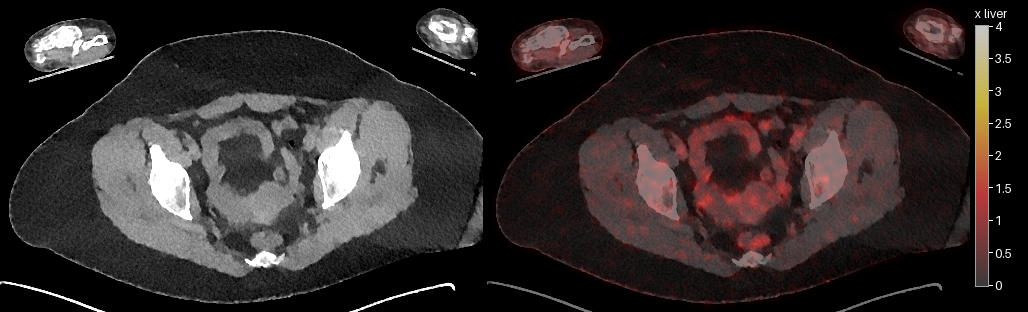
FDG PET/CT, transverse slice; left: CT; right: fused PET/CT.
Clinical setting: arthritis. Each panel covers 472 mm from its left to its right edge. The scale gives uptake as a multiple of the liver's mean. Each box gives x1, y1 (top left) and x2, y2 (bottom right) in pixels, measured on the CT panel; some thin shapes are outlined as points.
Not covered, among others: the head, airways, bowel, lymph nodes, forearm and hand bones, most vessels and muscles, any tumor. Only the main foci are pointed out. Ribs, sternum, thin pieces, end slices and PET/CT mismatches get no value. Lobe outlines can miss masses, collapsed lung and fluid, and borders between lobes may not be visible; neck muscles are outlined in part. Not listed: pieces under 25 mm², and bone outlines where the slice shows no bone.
Pelvic level.
On this slice:
Left external iliac or femoral artery: x1=311 y1=125 x2=319 y2=133
Right external iliac or femoral artery: x1=183 y1=136 x2=193 y2=147
Left external iliac or femoral vein: x1=303 y1=133 x2=315 y2=150
Right external iliac or femoral vein: x1=189 y1=144 x2=201 y2=159
Left gluteus maximus: outline 405,177 410,182 411,196 395,215 343,241 318,260 301,267 289,266 286,257 305,237 345,211 375,199; mean uptake 0.2 times the liver's
Right gluteus maximus: outline 103,196 146,221 198,237 238,259 242,269 238,273 225,272 134,240 106,215; mean uptake 0.2 times the liver's
Left gluteus medius: x1=366 y1=113 x2=407 y2=195; mean uptake 0.3 times the liver's
Right gluteus medius: x1=94 y1=137 x2=141 y2=213; mean uptake 0.3 times the liver's
Left gluteus minimus: x1=359 y1=140 x2=375 y2=189 and x1=362 y1=124 x2=367 y2=136; mean uptake 0.3 times the liver's
Right gluteus minimus: outline 132,142 141,148 148,186 161,207 159,209 143,198 129,173 128,151; mean uptake 0.2 times the liver's
Left iliopsoas: x1=316 y1=105 x2=356 y2=147; mean uptake 0.2 times the liver's
Right iliopsoas: x1=143 y1=125 x2=188 y2=166; mean uptake 0.2 times the liver's
Left ilium and acetabulum: x1=318 y1=132 x2=360 y2=209; mean uptake 0.4 times the liver's
Right ilium and acetabulum: x1=149 y1=146 x2=191 y2=220; mean uptake 0.5 times the liver's
Coccyx or lowest sacrum: x1=247 y1=253 x2=282 y2=267